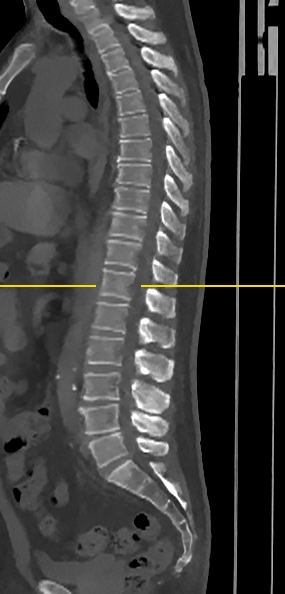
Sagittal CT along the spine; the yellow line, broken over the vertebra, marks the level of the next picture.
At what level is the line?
The line crosses the T12 vertebral body.
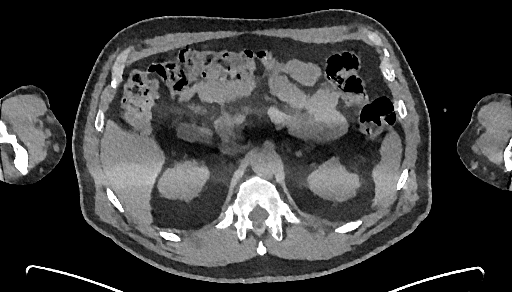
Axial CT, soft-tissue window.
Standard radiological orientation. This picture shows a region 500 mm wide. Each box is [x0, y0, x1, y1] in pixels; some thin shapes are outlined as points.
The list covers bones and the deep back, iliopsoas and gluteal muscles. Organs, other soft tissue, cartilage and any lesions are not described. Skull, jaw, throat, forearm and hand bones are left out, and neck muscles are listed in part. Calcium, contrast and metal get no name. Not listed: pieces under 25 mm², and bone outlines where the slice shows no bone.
Part of T11 at [257, 242, 265, 253]. The T12 vertebra is at [234, 177, 282, 240]. Left 8th rib: [386, 70, 394, 79]. Left 9th rib: [398, 100, 405, 116]. Left 10th rib at [398, 170, 407, 189]. Left 11th rib at [335, 221, 360, 232]. The left 12th rib is at [284, 208, 299, 221]. Right 9th rib: [95, 110, 103, 130]. Right 10th rib: [106, 188, 122, 210]. Right 11th rib at [160, 231, 179, 240]. Right 12th rib at [215, 209, 232, 227]. Left humerus: [504, 139, 511, 171]. The right humerus is at [0, 119, 28, 174]. Left deep back muscles: [268, 227, 340, 256]. The right deep back muscles are at [180, 230, 254, 261].